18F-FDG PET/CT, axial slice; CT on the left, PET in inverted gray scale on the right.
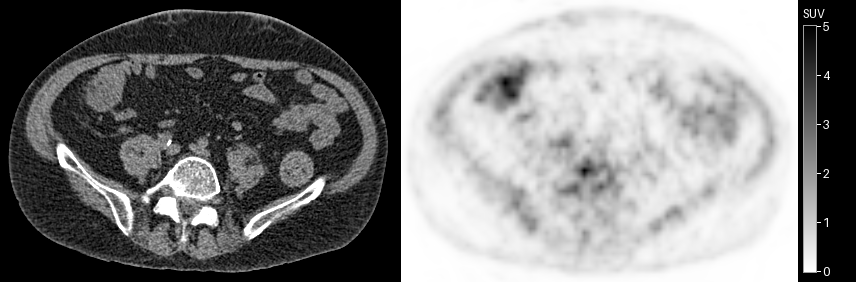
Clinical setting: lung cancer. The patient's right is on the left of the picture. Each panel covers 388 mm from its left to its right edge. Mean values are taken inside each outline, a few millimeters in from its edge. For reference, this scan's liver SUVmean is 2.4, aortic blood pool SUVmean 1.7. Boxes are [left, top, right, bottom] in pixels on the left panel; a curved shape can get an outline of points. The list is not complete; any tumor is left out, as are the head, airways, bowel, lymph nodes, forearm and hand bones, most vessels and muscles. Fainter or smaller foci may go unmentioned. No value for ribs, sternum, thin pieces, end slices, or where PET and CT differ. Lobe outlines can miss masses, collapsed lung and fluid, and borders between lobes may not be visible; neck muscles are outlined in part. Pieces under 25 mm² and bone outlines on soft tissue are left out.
Lower abdomen, at the iliac crests.
The left iliac artery is at [198, 137, 207, 147]. Right iliac artery: [158, 133, 171, 148]. The left iliac vein is at [190, 143, 211, 159]. The right common iliac vein is at [165, 145, 178, 156]. Left paraspinal muscles, [190, 225, 237, 258], mean SUV 0.9. Right paraspinal muscles, [136, 213, 177, 253], mean SUV 0.8. Right gluteus medius outline 65,173 80,177 106,200 109,218 70,189 65,182: mean SUV 0.9. The left psoas muscle is at [227, 148, 261, 189], mean SUV 1.0. The right psoas muscle is at [122, 136, 158, 175], mean SUV 1.1. The right iliacus muscle is at [98, 176, 120, 187]. Left iliac bone, outline 321,176 324,177 323,189 315,198 276,216 257,235 245,238 242,231 256,214 292,199, mean SUV 1.5. Right iliac bone, outline 59,142 69,148 84,170 98,182 120,191 129,199 131,232 127,235 122,232 110,203 98,190 78,173 62,167 56,153, mean SUV 1.6. The sacrum is at [142, 193, 149, 202] and [205, 207, 213, 213] and [157, 204, 163, 208]. Vertebra, [148, 157, 218, 199] and [161, 203, 177, 221] and [193, 210, 211, 224], mean SUV 2.3.
There is also increased uptake at [101, 78, 113, 96] (peak above the display maximum of SUV 5), outside the named organs.